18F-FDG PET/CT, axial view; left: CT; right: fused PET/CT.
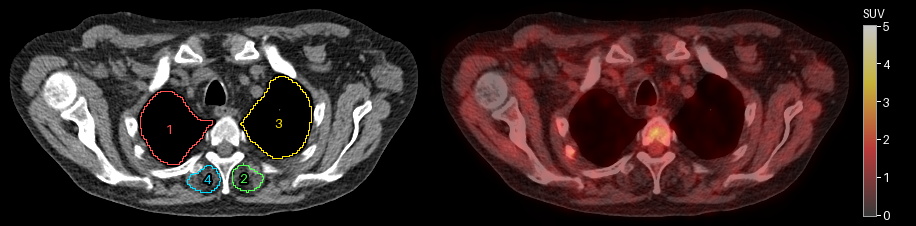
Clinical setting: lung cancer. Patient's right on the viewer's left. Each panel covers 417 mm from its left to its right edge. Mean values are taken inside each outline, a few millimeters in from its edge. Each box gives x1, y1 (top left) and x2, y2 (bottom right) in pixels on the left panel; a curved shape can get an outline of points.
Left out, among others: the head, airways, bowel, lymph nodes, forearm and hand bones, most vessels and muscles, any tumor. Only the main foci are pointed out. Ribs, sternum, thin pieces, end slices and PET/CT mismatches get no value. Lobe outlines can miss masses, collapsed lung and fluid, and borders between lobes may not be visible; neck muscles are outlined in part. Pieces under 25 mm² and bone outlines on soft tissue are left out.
The slice passes through the thoracic inlet.
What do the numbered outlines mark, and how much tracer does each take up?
1: right upper lobe, SUVmean 0.4
2: left deep back muscles, SUVmean 0.5
3: left upper lobe, SUVmean 0.4
4: right deep back muscles, SUVmean 0.6
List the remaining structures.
Left clavicle: x1=235 y1=40 x2=258 y2=59; SUVmean 1.1
Right clavicle: x1=173 y1=44 x2=201 y2=62; SUVmean 1.0
Right humerus: x1=44 y1=72 x2=78 y2=111; SUVmean 0.4
Left scapula: outline 366,101 370,102 371,108 360,118 356,137 339,161 337,172 340,175 332,180 304,178 297,181 299,174 317,175 337,159 352,138 355,127 353,112; SUVmean 1.1
Right scapula: outline 78,96 86,102 95,125 94,141 107,160 119,172 148,177 150,188 143,180 111,183 99,177 103,170 98,157 80,141 78,125 61,115; SUVmean 0.9
Vertebrae (parts of two levels): x1=210 y1=119 x2=239 y2=145 and outline 207,153 222,159 235,153 243,154 243,158 229,170 226,193 223,192 224,183 220,170 208,160 and x1=190 y1=163 x2=202 y2=172; SUVmean 1.9
Right ribs: x1=149 y1=59 x2=168 y2=91 and x1=126 y1=119 x2=137 y2=136 and x1=135 y1=146 x2=142 y2=158 and outline 197,156 199,156 191,168 183,173 169,176 158,176 153,173 153,171 177,168
Left ribs: x1=267 y1=48 x2=296 y2=78 and x1=314 y1=103 x2=323 y2=125 and x1=301 y1=146 x2=314 y2=161 and x1=264 y1=166 x2=274 y2=171